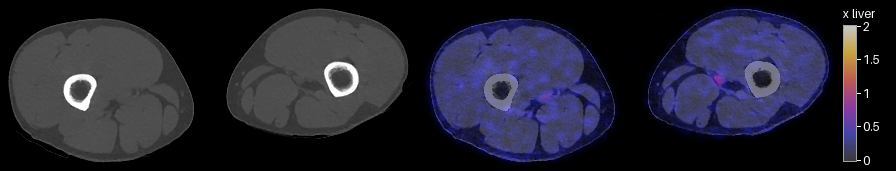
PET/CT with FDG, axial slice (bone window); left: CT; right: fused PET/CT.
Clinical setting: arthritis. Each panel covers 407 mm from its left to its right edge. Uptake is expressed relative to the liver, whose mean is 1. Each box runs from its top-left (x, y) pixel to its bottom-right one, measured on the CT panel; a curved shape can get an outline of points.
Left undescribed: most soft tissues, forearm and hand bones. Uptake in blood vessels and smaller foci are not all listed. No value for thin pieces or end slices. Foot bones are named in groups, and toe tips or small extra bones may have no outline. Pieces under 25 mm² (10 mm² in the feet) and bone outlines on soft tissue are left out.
The slice passes through the thighs.
Left femur, (323, 60) to (359, 96), mean uptake 0.1 times the liver's. Right femur, (62, 73) to (96, 110), mean uptake 0.1 times the liver's.